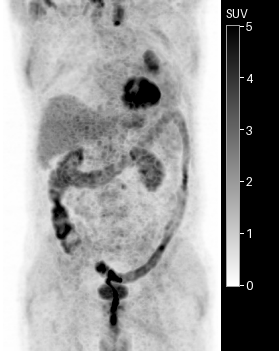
FDG PET maximum intensity projection (MIP), seen from the front, shoulders to thighs, in inverted gray scale.
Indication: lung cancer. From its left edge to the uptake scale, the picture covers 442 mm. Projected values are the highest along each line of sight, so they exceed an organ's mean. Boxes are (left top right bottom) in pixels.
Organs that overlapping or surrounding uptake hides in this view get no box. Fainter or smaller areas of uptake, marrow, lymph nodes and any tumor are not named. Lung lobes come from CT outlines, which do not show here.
| Structure | Location | Uptake |
|---|---|---|
| heart | (87 73 162 122) | peak above SUV 5, the top of the scale |
| left kidney | (126 142 169 194) | peak SUV 4.4 in this picture |
| right kidney | (50 142 88 195) | peak SUV 4.9 in this picture |
| urinary bladder | (95 281 128 306) | peak SUV 4.8 in this picture |
A focus of increased uptake lies in the chest, near the midline, at (111 2 124 27); peak above SUV 5, the top of the scale. Focal uptake in the chest, left of the midline, at (142 50 159 75): peak SUV 4.7 in this picture. Focal uptake in the lower neck, near the midline, at (89 0 104 8): peak SUV 4.6 in this picture. A focus of increased uptake lies at the level of the lower neck, 12 cm right of the midline, at (43 0 56 8); peak SUV 4.1 in this picture. A focus of increased uptake lies in the right arm or shoulder, at (30 2 40 15); peak SUV 3.3 in this picture.
Further areas of uptake project over the abdomen or pelvis at (105 269 122 326), (52 197 66 219), (54 221 71 240), (95 262 108 273) and (157 244 164 252); brightest of these: peak above SUV 5, the top of the scale.